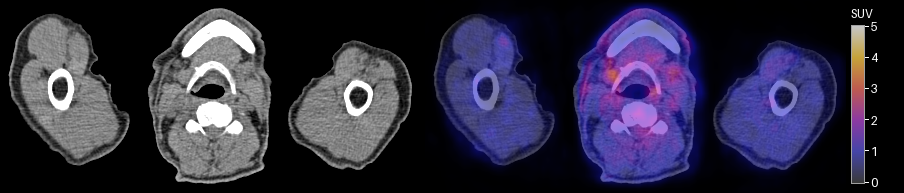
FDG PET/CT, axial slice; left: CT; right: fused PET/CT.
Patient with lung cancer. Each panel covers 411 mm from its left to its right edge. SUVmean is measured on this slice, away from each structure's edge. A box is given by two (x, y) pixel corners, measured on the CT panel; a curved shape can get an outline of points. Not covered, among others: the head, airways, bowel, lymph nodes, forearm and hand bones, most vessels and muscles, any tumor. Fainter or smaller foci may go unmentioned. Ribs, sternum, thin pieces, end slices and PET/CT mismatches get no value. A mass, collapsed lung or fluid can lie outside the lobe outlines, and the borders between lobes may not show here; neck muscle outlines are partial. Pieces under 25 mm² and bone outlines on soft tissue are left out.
Level of the middle cervical spine.
| Structure | Location | Uptake |
|---|---|---|
| left humerus | (344, 80)-(372, 116) | mean SUV 0.7 |
| right humerus | (48, 68)-(73, 110) | mean SUV 0.6 |
| cervical vertebrae (parts of two levels) | (201, 103)-(226, 125) and (186, 107)-(209, 133) and (221, 107)-(231, 125) and (227, 121)-(242, 131) and (230, 130)-(240, 133) | - |